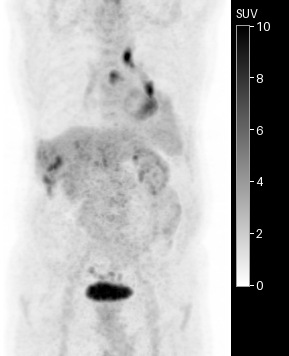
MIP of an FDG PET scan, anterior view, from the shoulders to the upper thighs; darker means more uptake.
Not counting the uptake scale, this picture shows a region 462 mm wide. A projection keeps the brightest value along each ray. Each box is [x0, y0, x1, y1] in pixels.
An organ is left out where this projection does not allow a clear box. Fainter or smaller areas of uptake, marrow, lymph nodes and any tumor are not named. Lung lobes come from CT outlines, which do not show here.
The spleen is at [135, 109, 186, 161], projected value about SUV 2.5. The liver is at [35, 125, 152, 195], projected value about SUV 3.2. Left kidney, [127, 142, 171, 198], peak SUV 6.4 in this picture. Right kidney [57, 144, 101, 209]: peak SUV 4.6 in this picture. The urinary bladder is at [84, 278, 133, 305], peak over SUV 10, where the scale ends.
There is a focus of increased uptake in the chest, left of the midline (peak over SUV 10, where the scale ends), at [120, 47, 135, 69]. There is a focus of increased uptake in the left lung field, in or next to the left lower lobe (peak SUV 9.9 in this picture), at [141, 79, 154, 98]. There is a focus of increased uptake in the chest, near the midline (peak SUV 7.8 in this picture), at [107, 70, 124, 85]. There is a focus of increased uptake in the lower neck, left of the midline (peak SUV 5.0 in this picture), at [110, 0, 120, 8].
Further areas of uptake project over the abdomen or pelvis at [47, 154, 63, 178], [96, 146, 109, 168] and [42, 174, 54, 192]; brightest of these: peak SUV 7.5 in this picture.